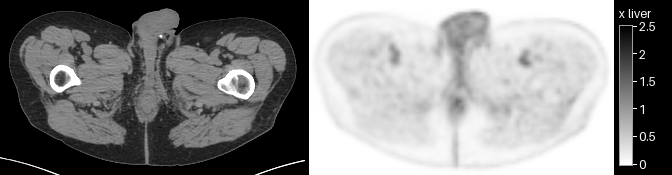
PET/CT with FDG, axial view; left: CT; right: PET, darker meaning more uptake.
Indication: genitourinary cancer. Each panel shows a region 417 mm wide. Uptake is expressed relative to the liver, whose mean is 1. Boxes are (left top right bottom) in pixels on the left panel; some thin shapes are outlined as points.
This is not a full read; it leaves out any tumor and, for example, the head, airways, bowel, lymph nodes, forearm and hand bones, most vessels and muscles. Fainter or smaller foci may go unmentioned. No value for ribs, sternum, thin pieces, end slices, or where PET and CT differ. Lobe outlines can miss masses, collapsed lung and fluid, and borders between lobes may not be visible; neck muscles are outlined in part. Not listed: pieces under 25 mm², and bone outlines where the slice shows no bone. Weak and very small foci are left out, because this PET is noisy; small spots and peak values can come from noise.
Level of the upper thighs, below the pelvic bones.
Left gluteus maximus, (173 107 253 146), mean uptake 0.4 times the liver's. The right gluteus maximus is at (47 102 122 142), mean uptake 0.3 times the liver's. The left femur is at (218 69 254 99), mean uptake 0.3 times the liver's. Right femur, (50 64 81 92), mean uptake 0.4 times the liver's.